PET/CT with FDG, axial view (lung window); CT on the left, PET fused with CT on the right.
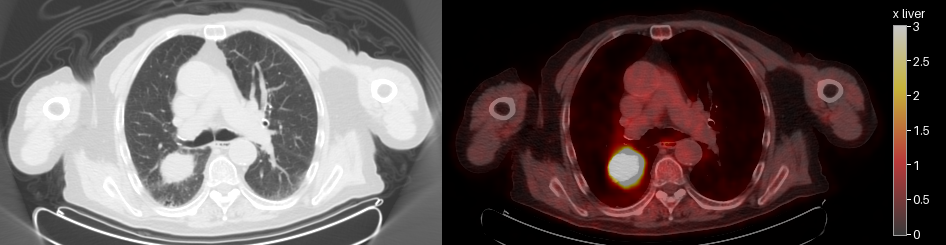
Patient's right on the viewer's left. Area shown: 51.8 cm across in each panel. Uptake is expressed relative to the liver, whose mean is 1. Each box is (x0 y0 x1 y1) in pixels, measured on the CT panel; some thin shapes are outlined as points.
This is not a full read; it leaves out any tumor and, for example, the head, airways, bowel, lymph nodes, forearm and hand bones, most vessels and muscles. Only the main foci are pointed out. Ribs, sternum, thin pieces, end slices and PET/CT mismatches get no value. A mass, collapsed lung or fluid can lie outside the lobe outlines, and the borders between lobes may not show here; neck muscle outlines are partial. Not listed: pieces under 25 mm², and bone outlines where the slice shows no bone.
Thoracic level.
Lower lobe of the left lung, (244 144 310 200), about 0.3 x liver. Lower lobe of the right lung: outline 206,147 210,148 210,153 202,171 204,177 190,200 178,206 165,206 148,193 147,189 162,183 171,183 177,188 190,185 198,173 199,149. Upper lobe of the left lung, (216 30 316 160), about 0.2 x liver. The upper lobe of the right lung is at (124 35 204 189) and (186 148 198 155), about 0.2 x liver. Aorta, (178 61 213 96) and (229 138 256 164), about 0.7 x liver. Pulmonary artery outline 219,77 226,79 238,104 254,116 265,130 266,140 259,142 249,138 228,121 220,107 215,108 196,132 188,136 182,133 184,125 199,112: about 0.7 x liver. The left paraspinal muscles are at (229 201 256 217), about 0.5 x liver. The right paraspinal muscles are at (196 203 219 220), about 0.6 x liver. Left humerus, (371 79 396 101), about 0.2 x liver. The right humerus is at (44 97 69 119), about 0.2 x liver. Left scapula at outline 336,164 342,168 339,178 328,192 316,203 313,203 312,199 320,191. Right scapula at outline 107,176 111,177 125,201 131,207 141,211 140,215 135,214 118,194 112,195 105,189 103,182. Sternum at (204 25 226 40). The vertebrae (parts of two levels) are at (209 157 237 186) and (229 190 237 195) and (211 191 219 195) and (210 192 238 211), about 0.8 x liver. The right ribs are at (134 48 150 74) and (116 106 123 130) and (121 146 129 164) and (129 175 142 194) and outline 206,185 208,192 193,212 179,216 163,215 159,212 165,213 166,209 187,206 199,197. The left ribs are at (276 39 309 74) and (315 95 323 115) and (316 132 323 147) and (306 163 317 183) and outline 240,185 261,200 280,202 291,199 294,202 288,207 279,209 260,208 242,193.
There is a focus of increased uptake in the right lung field, in or next to the lower lobe of the right lung (peak above the display maximum of 3 x liver), at (162 145 200 188).